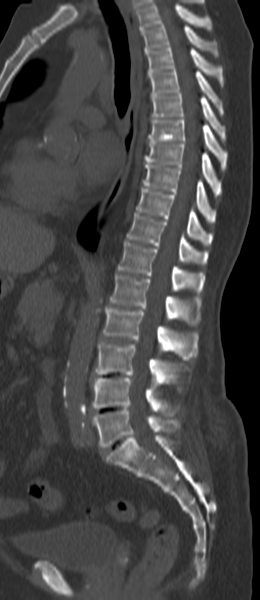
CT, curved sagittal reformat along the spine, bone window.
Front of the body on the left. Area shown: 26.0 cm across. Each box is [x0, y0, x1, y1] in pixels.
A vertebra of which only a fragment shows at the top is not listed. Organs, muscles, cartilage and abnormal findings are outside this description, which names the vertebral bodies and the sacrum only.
Vertebral bodies, top to bottom:
- T2: [137, 7, 159, 26]
- T3: [144, 27, 166, 47]
- T4: [148, 50, 172, 71]
- T5: [151, 72, 179, 92]
- T6: [152, 96, 182, 116]
- T7: [151, 120, 183, 140]
- T8: [150, 143, 183, 164]
- T9: [147, 166, 179, 190]
- T10: [137, 192, 172, 215]
- T11: [128, 216, 163, 244]
- T12: [121, 246, 154, 272]
- L1: [111, 276, 149, 305]
- L2: [105, 309, 141, 335]
- L3: [97, 344, 133, 374]
- L4: [94, 378, 129, 407]
- L5: [94, 411, 130, 446]
- Sacrum and coccyx: [106, 435, 216, 590]